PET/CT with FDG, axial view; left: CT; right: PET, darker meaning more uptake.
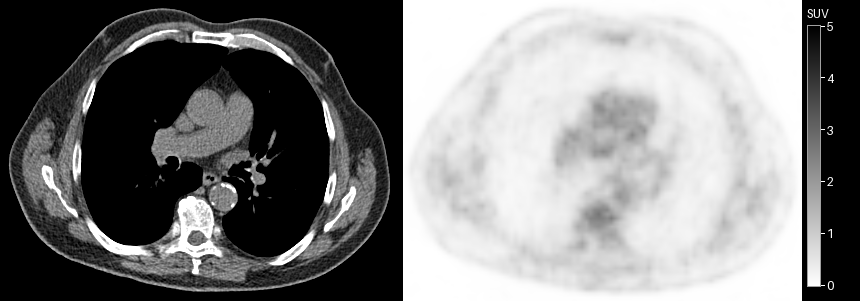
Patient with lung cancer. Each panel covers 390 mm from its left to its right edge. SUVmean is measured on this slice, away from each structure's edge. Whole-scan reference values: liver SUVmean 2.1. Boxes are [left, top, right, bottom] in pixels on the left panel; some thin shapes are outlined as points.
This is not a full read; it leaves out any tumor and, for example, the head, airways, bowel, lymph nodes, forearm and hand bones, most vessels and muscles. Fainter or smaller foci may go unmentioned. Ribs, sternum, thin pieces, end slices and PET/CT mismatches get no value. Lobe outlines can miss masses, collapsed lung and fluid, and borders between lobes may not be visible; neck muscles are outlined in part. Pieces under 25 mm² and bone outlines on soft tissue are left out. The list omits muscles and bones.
Chest.
Left lower lobe [224, 170, 327, 255]: SUVmean 0.4, well below the liver. Right lower lobe, [82, 151, 201, 244], SUVmean 0.3, well below the liver. Right middle lobe: [119, 150, 146, 153]. Left upper lobe [224, 50, 327, 175]: SUVmean 0.3, well below the liver. Right upper lobe [82, 42, 226, 153]: SUVmean 0.3, well below the liver. The aorta is at [187, 91, 221, 126] and [208, 183, 238, 212], SUVmean 1.7, below the liver. Pulmonary artery, [159, 93, 252, 156] and [254, 173, 264, 184], SUVmean 1.6, below the liver.